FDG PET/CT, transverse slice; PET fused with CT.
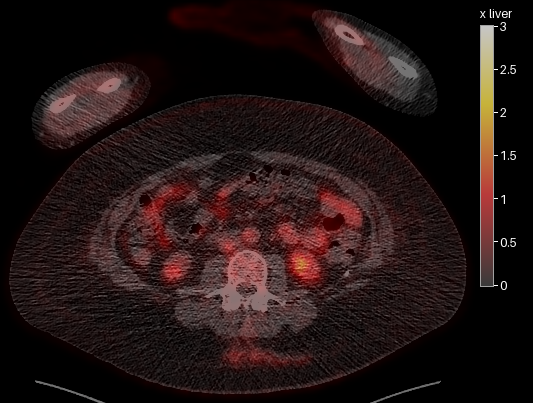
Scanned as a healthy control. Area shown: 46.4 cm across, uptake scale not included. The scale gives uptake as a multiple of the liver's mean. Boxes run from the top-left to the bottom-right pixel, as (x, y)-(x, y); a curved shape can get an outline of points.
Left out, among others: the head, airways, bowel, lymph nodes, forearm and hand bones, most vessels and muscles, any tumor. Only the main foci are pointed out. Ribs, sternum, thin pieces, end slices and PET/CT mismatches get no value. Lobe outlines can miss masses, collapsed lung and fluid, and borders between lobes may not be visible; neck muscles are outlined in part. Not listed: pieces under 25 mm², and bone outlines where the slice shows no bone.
The slice passes through the abdomen.
The left kidney is at (292, 249)-(320, 279), mean uptake 1.1 times the liver's. The right kidney is at (163, 251)-(191, 279). The liver is at (129, 246)-(151, 267). Aorta, (241, 226)-(260, 242), mean uptake 0.7 times the liver's. The inferior vena cava is at (218, 236)-(239, 250), mean uptake 0.7 times the liver's. Left deep back muscles, (254, 301)-(312, 336), mean uptake 0.2 times the liver's. Right deep back muscles (179, 300)-(242, 336): mean uptake 0.1 times the liver's. Left psoas, (268, 255)-(287, 289), mean uptake 0.2 times the liver's. The right psoas is at (202, 258)-(224, 288), mean uptake 0.2 times the liver's. Vertebrae (parts of two levels) outline (243, 250) (253, 251) (264, 260) (264, 287) (284, 302) (270, 298) (265, 303) (266, 309) (262, 310) (258, 300) (247, 300) (257, 291) (257, 286) (246, 282) (235, 286) (242, 299) (235, 297) (228, 309) (223, 308) (220, 294) (206, 295) (228, 283) (230, 261) and (231, 299)-(239, 308) and (251, 300)-(259, 309): mean uptake 0.5 times the liver's.